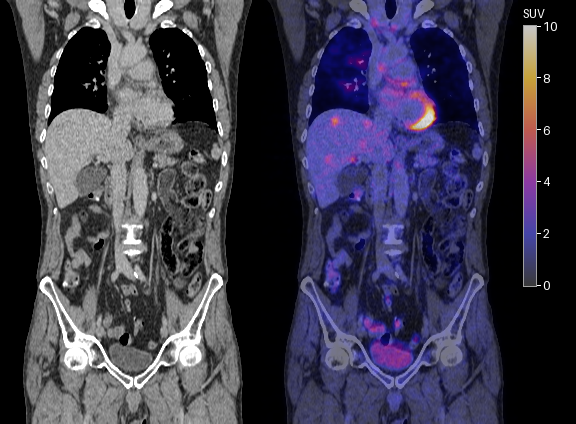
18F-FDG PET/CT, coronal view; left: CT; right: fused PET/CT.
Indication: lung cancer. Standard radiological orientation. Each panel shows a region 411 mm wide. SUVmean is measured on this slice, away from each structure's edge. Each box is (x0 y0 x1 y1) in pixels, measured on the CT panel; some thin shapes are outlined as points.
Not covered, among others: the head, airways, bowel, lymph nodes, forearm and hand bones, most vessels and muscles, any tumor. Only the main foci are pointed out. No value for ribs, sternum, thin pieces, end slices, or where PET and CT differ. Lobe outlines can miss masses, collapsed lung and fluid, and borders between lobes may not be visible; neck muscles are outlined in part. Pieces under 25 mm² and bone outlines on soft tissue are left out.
The plane lies in the middle of the trunk.
Structures:
Bladder: (109 343 151 370); SUV up to 4.6 here
Gallbladder: (74 167 103 196); mean SUV 1.0
Liver: (45 109 133 207); mean SUV 2.1
Lower lobe of the left lung: (178 107 216 130); mean SUV 0.6
Lower lobe of the right lung: (48 92 106 123); mean SUV 0.8
Middle lobe of the right lung: (53 73 106 104); mean SUV 1.3
Upper lobe of the left lung: (150 28 212 115); mean SUV 0.8
Upper lobe of the right lung: (55 28 108 74); mean SUV 1.4
Pancreas: (154 154 175 168); mean SUV 2.2
Spleen: (211 144 219 158); mean SUV 1.6
Stomach with its contents: (143 131 183 155); mean SUV 1.8
Left lobe of the thyroid: (131 0 147 29); mean SUV 1.4 outside the focus
Right lobe of the thyroid: (115 2 130 27); mean SUV 1.6
Heart muscle: (145 98 173 128); above the display maximum of SUV 10
Left atrium: (120 88 155 121); mean SUV 2.3
Right atrium: (114 107 129 121); mean SUV 1.6
Left ventricle: (146 101 164 123); mean SUV 2.3
Aorta: (132 167 147 217) and (120 43 145 67); mean SUV 1.6
Left common iliac artery: (134 265 144 280)
Left external iliac artery: (162 315 166 324)
Right iliac artery: (110 270 119 280)
Right external iliac artery: (96 315 100 325)
Left common iliac vein: (123 263 134 279); mean SUV 1.4
Left external iliac vein: (160 325 167 337)
Right external iliac vein: (96 325 103 337)
Right common iliac vein: (115 261 124 269)
IVC: (110 159 126 260) and (111 116 130 145); mean SUV 1.8
Portal or splenic vein: (96 156 106 162) and (153 163 156 168)
Pulmonary artery: (125 60 152 80); mean SUV 1.7
Left gluteus medius: (215 293 229 340); mean SUV 1.0
Right gluteus medius: (31 304 45 350); mean SUV 1.0
Left gluteus minimus: (205 298 216 348); mean SUV 1.0
Right gluteus minimus: (43 296 57 355); mean SUV 1.1
Left iliopsoas muscle: (166 285 205 333) and (183 364 204 391); mean SUV 0.8
Right iliopsoas muscle: (57 289 94 335) and (64 373 81 393); mean SUV 1.0
Left pelvic bone: outline 215,272 222,278 222,284 208,300 205,316 199,330 199,340 185,344 174,363 159,365 141,387 136,387 134,385 134,377 148,369 148,366 153,363 164,341 169,336 180,332 190,322 206,294 209,280; mean SUV 1.0
Right iliac bone, acetabulum and superior pubic ramus: outline 45,276 50,278 56,297 72,324 83,334 93,336 100,343 108,361 121,373 131,377 131,385 129,387 122,384 103,365 102,367 92,367 79,350 65,346 54,304 39,286 40,281; mean SUV 1.0
Left clavicle: (153 0 171 18); mean SUV 0.6
Right clavicle: (89 0 107 18); mean SUV 0.3
Left femur: (179 345 200 367); mean SUV 0.5
Right femur: (64 347 86 370); mean SUV 0.4
Vertebrae (parts of two levels): (122 225 140 243) and (124 250 139 254)
Right ribs: (86 19 99 27) and (68 32 75 38) and (57 49 61 57) and (50 66 55 76) and (48 84 52 95) and (45 105 49 117) and (40 129 45 142) and (42 158 45 168) and (46 182 52 192) and (54 208 56 213)
Left ribs: (161 21 174 27) and (183 30 191 37) and (198 45 204 55) and (205 62 210 72) and (207 81 211 89) and (213 99 216 112) and (217 124 221 136) and (222 152 226 166) and (215 182 221 190) and (209 208 214 217)
Increased uptake in or close to the bladder lies at (123 345 128 348), (128 355 133 363) and (135 353 147 365); brightest of these: SUV up to 4.5 here.
A focus of increased uptake lies in the chest, left of the midline, next to the pulmonary artery, at (142 79 154 83); SUV up to 6.0 here. Focal uptake in the chest, right of the midline, next to the aorta, at (116 66 122 72): SUV up to 5.0 here. Focal uptake in the lower neck or upper chest, right of the midline, next to the right lobe of the thyroid, at (109 17 117 27): SUV up to 4.4 here. There is a focus of increased uptake in the right lung field, in or next to the upper lobe of the right lung (SUV up to 4.4 here), at (87 58 104 68). Focal uptake in the right lung field, in or next to the middle lobe of the right lung, at (78 81 99 91): SUV up to 4.0 here. A focus of increased uptake lies at the edge of the left lobe of the thyroid, at (128 24 135 31); SUV up to 3.8 here.
There is increased uptake outside the named organs at (109 326 114 331) (SUV up to 4.7 here). Uptake is also increased at (70 116 77 125), (104 122 108 125), (89 158 94 160) and (65 156 68 162) (brightest of these: SUV up to 6.5 here).